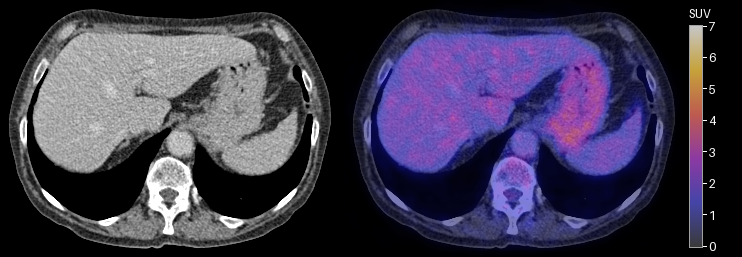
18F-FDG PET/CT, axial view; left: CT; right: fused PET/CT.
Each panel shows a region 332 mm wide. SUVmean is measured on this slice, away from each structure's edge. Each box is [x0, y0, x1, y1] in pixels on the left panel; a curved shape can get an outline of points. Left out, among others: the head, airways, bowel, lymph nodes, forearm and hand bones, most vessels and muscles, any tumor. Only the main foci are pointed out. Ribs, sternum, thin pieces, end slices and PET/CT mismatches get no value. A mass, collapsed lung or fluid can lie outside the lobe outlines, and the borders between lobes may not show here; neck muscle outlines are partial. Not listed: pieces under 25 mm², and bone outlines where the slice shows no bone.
Lower chest and upper abdomen.
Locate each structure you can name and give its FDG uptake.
Right adrenal: [119, 135, 131, 148]. Liver [33, 34, 255, 173]: mean SUV 2.0. Lower lobe of the left lung outline 309,117 311,134 302,176 271,207 254,216 229,216 215,210 199,193 193,177 198,147 216,169 229,177 268,177 292,159 303,140 and [295, 67, 302, 82] and [304, 89, 308, 99]: mean SUV 0.4. Lower lobe of the right lung, outline 30,106 32,140 41,156 59,171 78,177 114,172 131,160 147,141 166,132 149,161 142,187 126,210 93,219 70,210 42,187 27,145 and [32, 89, 37, 102], mean SUV 0.3. Spleen [223, 109, 297, 174]: mean SUV 1.8. The stomach with its contents is at [192, 57, 266, 150], mean SUV 2.7. Aorta [167, 129, 192, 156]: mean SUV 1.7. IVC [129, 115, 149, 134]: mean SUV 1.6. The left paraspinal muscles are at [176, 214, 225, 237], mean SUV 0.8. Right paraspinal muscles [115, 211, 162, 236]: mean SUV 0.7. Vertebrae (parts of two levels), [147, 157, 192, 204] and outline 154,203 163,205 168,211 176,205 186,206 186,210 179,211 173,217 170,223 172,233 164,233 164,215 150,207, mean SUV 1.9. The right ribs are at [35, 60, 48, 82] and [19, 117, 26, 142] and [41, 189, 61, 208] and [98, 217, 115, 225]. Left ribs: [303, 71, 311, 90] and [312, 118, 319, 143] and [275, 188, 295, 210] and [191, 188, 196, 199] and [221, 217, 243, 227].